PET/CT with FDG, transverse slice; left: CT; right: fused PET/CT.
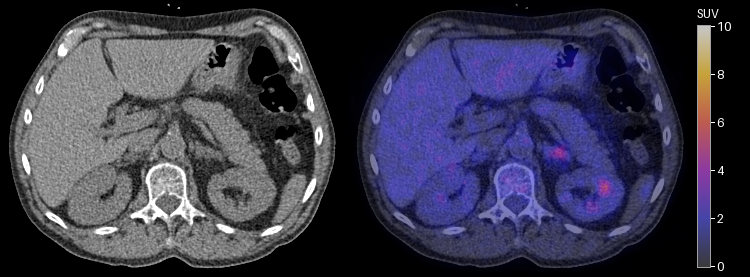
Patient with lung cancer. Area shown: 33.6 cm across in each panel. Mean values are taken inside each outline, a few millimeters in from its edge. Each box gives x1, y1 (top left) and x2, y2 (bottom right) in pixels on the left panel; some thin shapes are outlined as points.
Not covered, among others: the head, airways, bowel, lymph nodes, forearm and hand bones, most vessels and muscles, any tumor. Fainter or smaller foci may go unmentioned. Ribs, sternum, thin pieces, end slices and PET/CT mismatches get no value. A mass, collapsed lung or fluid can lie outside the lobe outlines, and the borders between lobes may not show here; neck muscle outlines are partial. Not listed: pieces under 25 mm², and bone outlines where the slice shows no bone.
The slice passes through the abdomen.
The left adrenal is at x1=196 y1=142 x2=221 y2=158. Right adrenal: x1=125 y1=155 x2=136 y2=160. Left kidney, x1=207 y1=168 x2=275 y2=220, mean SUV 2.1. Right kidney, x1=68 y1=165 x2=130 y2=223, mean SUV 1.8. The liver is at x1=28 y1=38 x2=213 y2=206, mean SUV 1.9. The pancreas is at outline 188,98 219,102 258,148 259,158 266,165 264,172 231,160 210,125 183,109 182,102, mean SUV 1.6. The spleen is at x1=273 y1=175 x2=306 y2=221, mean SUV 1.0. Stomach with its contents x1=191 y1=42 x2=239 y2=91: mean SUV 1.8. Aorta, x1=160 y1=133 x2=184 y2=158, mean SUV 1.7. IVC x1=128 y1=128 x2=156 y2=154: mean SUV 1.2. Portal or splenic vein x1=108 y1=107 x2=153 y2=134 and x1=196 y1=121 x2=213 y2=141: mean SUV 1.4. The left paraspinal muscles are at x1=176 y1=221 x2=249 y2=255, mean SUV 0.7. The right paraspinal muscles are at x1=86 y1=224 x2=162 y2=254, mean SUV 0.8. Right psoas muscle at x1=137 y1=193 x2=142 y2=200. Vertebra, x1=131 y1=163 x2=203 y2=225, mean SUV 2.1. The right ribs are at x1=59 y1=44 x2=65 y2=54 and x1=36 y1=76 x2=42 y2=92 and x1=25 y1=108 x2=30 y2=121 and x1=22 y1=155 x2=29 y2=172 and x1=45 y1=212 x2=64 y2=226 and x1=96 y1=227 x2=115 y2=234. Left ribs at x1=288 y1=53 x2=301 y2=71 and x1=307 y1=95 x2=313 y2=109 and x1=316 y1=127 x2=321 y2=143 and x1=304 y1=178 x2=315 y2=201 and x1=217 y1=224 x2=233 y2=232 and x1=262 y1=225 x2=281 y2=235.
On PET there is increased uptake at x1=253 y1=183 x2=260 y2=191, in or next to the left kidney (SUV up to 5.1 here).